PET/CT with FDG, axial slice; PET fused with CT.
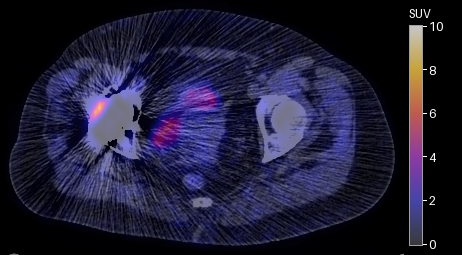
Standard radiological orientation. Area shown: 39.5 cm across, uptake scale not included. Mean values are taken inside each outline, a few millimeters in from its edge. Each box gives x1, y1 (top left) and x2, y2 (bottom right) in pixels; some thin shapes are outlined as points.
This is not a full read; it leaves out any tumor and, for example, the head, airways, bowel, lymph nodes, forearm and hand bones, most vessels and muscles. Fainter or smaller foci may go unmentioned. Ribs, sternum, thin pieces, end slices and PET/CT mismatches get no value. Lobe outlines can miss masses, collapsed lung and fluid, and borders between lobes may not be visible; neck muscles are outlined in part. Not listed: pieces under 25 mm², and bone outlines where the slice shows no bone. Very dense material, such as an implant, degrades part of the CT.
Pelvic level.
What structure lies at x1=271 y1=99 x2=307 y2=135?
Left femur, mean SUV 0.7.
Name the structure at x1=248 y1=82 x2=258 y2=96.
Left external iliac or femoral vein.
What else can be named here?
Left iliopsoas muscle: x1=262 y1=63 x2=303 y2=95; mean SUV 1.4
Left gluteus minimus: x1=307 y1=93 x2=326 y2=145; mean SUV 1.0
Left gluteus maximus: x1=222 y1=149 x2=350 y2=222; mean SUV 0.9
Left gluteus medius: x1=317 y1=102 x2=347 y2=158; mean SUV 1.4
Left pelvic bone around the acetabulum: x1=256 y1=96 x2=301 y2=162; mean SUV 1.1
Coccyx or lowest sacrum: x1=193 y1=197 x2=212 y2=205
Right gluteus maximus: outline 63,157 72,157 80,168 91,173 129,180 156,191 172,200 181,215 176,219 165,219 113,199 74,195 63,189 57,176; mean SUV 0.8
Left external iliac or femoral artery: x1=257 y1=74 x2=266 y2=82
Right femur: x1=87 y1=98 x2=134 y2=145; mean SUV 1.0
Bladder: x1=182 y1=115 x2=215 y2=135 and x1=174 y1=84 x2=201 y2=106; SUV up to 3.8 here
Right external iliac or femoral vein: x1=131 y1=76 x2=143 y2=87
Right pelvic bone: x1=88 y1=79 x2=141 y2=158; mean SUV 1.1
Increased uptake in or close to the bladder lies at x1=208 y1=95 x2=212 y2=104; SUV up to 4.5 here.
There is increased uptake at x1=154 y1=119 x2=176 y2=144 (SUV up to 5.0 here).